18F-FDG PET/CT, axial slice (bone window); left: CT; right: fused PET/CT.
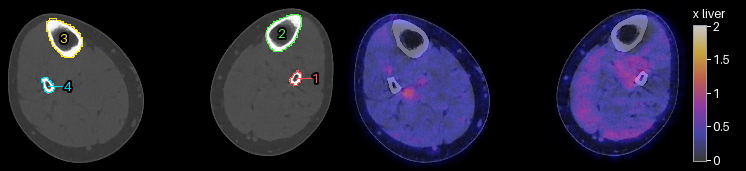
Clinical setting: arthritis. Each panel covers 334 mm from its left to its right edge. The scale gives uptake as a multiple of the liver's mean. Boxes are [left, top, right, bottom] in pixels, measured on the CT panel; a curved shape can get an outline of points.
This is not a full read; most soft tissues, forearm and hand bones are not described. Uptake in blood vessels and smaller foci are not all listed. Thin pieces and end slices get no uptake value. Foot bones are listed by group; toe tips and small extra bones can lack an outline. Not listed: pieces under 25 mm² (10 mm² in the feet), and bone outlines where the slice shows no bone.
The slice passes through the lower legs.
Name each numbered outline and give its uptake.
1: left fibula
2: left tibia, mean uptake 0.1 times the liver's
3: right tibia, mean uptake 0.1 times the liver's
4: right fibula
Focal uptake in the left lower leg, next to the left fibula, at [276, 72, 292, 86]: peak uptake 0.9 times the liver's mean. A blood vessel, other physiologic uptake, inflammation or a lesion can look like this.